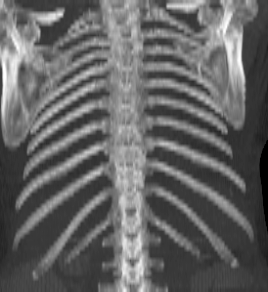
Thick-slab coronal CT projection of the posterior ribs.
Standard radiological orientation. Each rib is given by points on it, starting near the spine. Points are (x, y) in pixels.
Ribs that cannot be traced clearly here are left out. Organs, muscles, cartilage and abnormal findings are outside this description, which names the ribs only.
Right 1st rib: (90, 16)
Left 1st rib: (145, 5)
Right 2nd rib: (93, 27) (56, 46)
Left 2nd rib: (149, 18) (172, 23)
Right 3rd rib: (97, 41) (76, 49)
Left 3rd rib: (154, 33) (175, 35)
Right 4th rib: (98, 53) (76, 63)
Left 4th rib: (156, 49) (177, 54)
Right 5th rib: (97, 68) (75, 79) (54, 94)
Left 5th rib: (156, 66) (176, 70) (196, 79)
Right 6th rib: (96, 85) (74, 95) (54, 109)
Left 6th rib: (154, 83) (175, 86) (195, 93)
Right 7th rib: (95, 105) (75, 114) (54, 126)
Left 7th rib: (154, 100) (174, 103) (195, 111)
Right 8th rib: (96, 125) (76, 135) (55, 147)
Left 8th rib: (154, 120) (175, 124) (196, 131)
Right 9th rib: (97, 147) (77, 159) (57, 172)
Left 9th rib: (155, 141) (176, 148) (198, 157)
Right 10th rib: (98, 172) (78, 184) (58, 199)
Left 10th rib: (156, 164) (178, 175) (199, 187)
Right 11th rib: (100, 198) (79, 216) (60, 243)
Left 11th rib: (157, 190) (179, 203) (201, 225)
Right 12th rib: (101, 227) (81, 245)
Left 12th rib: (159, 223) (180, 239)